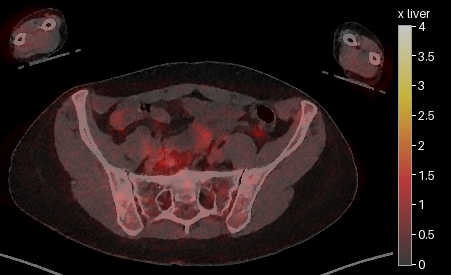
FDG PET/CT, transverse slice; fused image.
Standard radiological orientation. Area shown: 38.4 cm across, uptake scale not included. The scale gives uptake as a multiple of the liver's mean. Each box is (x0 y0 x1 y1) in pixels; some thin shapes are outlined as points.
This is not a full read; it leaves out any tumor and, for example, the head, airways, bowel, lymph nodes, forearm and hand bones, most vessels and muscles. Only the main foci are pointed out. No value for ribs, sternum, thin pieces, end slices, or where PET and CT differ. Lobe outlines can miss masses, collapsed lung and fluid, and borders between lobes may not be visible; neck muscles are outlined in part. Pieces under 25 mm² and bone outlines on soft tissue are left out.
Pelvic level.
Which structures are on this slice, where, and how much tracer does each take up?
[{"structure": "left iliac artery", "location": "(222 136 226 142)"}, {"structure": "right iliac artery", "location": "(154 139 159 145)"}, {"structure": "left iliac vein", "location": "(211 149 226 162)"}, {"structure": "right iliac vein", "location": "(150 146 159 159)"}, {"structure": "left deep back muscles", "location": "(193 220 223 238)", "uptake": "mean uptake 0.3 times the liver's"}, {"structure": "right deep back muscles", "location": "(147 220 181 238)", "uptake": "mean uptake 0.3 times the liver's"}, {"structure": "left gluteus maximus", "location": "(250 191 292 228)", "uptake": "mean uptake 0.2 times the liver's"}, {"structure": "right gluteus maximus", "location": "outline 71,180 79,183 106,209 115,220 116,230 97,218 74,195 70,187", "uptake": "mean uptake 0.3 times the liver's"}, {"structure": "left gluteus medius", "location": "outline 316,126 320,126 323,132 323,145 313,164 300,178 281,190 269,205 256,208 259,192 271,172 305,144", "uptake": "mean uptake 0.3 times the liver's"}, {"structure": "right gluteus medius", "location": "outline 59,125 66,126 75,144 106,180 112,196 110,207 103,205 60,161 54,141", "uptake": "mean uptake 0.3 times the liver's"}, {"structure": "right gluteus minimus", "location": "outline 70,106 75,112 76,130 79,138 89,149 93,158 87,155 74,141 70,120 68,119 68,108"}, {"structure": "left iliopsoas", "location": "(224 120 296 165)", "uptake": "mean uptake 0.3 times the liver's"}, {"structure": "right iliopsoas", "location": "(90 120 153 168)", "uptake": "mean uptake 0.3 times the liver's"}, {"structure": "left ilium", "location": "outline 301,100 309,100 316,108 303,141 264,177 253,199 246,225 230,232 225,220 236,199 242,178 240,172 243,174 245,169 267,165 290,144 301,119", "uptake": "mean uptake 0.6 times the liver's"}, {"structure": "right ilium", "location": "outline 80,89 87,89 84,110 93,141 114,166 124,169 127,174 130,172 133,202 143,226 136,235 128,235 117,222 107,171 80,135 76,105 71,98", "uptake": "mean uptake 0.6 times the liver's"}, {"structure": "sacrum", "location": "(130 171 239 232)", "uptake": "mean uptake 0.5 times the liver's"}]